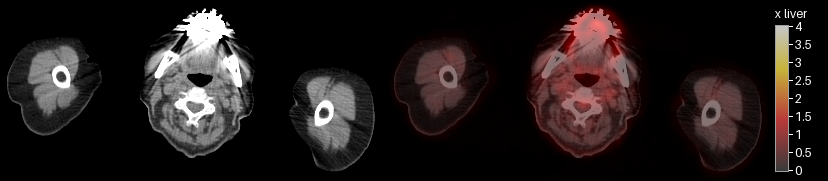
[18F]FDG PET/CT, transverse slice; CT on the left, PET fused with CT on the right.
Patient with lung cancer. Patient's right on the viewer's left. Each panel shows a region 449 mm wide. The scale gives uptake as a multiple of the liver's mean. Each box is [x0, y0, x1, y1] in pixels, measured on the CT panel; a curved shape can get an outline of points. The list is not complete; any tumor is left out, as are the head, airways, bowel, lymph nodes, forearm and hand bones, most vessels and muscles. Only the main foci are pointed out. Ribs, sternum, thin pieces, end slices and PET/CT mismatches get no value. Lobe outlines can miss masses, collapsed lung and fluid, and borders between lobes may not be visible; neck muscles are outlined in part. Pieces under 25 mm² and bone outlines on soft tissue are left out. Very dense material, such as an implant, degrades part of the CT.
Level of the upper cervical spine.
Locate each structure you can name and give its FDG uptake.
Outlined structures:
- Left humerus: [315, 100, 333, 125]; about 0.1 x liver
- Right humerus: [52, 65, 69, 87]; about 0.3 x liver
- Cervical vertebra: [175, 87, 214, 126]
Focal uptake at the level of the upper neck, over 4 cm in front of the spine, at [207, 21, 214, 27]: up to 1.6 x liver.